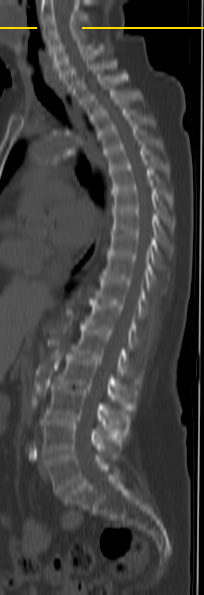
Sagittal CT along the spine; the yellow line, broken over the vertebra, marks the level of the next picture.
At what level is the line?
The line crosses the C3 vertebral body.
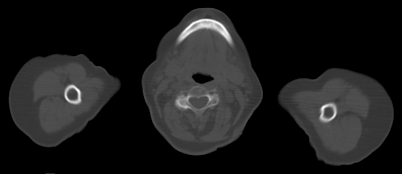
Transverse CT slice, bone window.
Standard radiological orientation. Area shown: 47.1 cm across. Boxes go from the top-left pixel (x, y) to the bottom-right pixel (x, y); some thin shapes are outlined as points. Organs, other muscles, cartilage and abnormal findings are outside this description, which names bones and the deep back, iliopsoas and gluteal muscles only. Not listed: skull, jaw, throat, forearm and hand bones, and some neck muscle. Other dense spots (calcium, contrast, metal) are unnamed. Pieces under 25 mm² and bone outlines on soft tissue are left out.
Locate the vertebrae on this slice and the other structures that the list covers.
| Structure | Location |
|---|---|
| C3 vertebra | (175, 86) to (218, 114) |
| left humerus | (319, 102) to (337, 122) |
| right humerus | (64, 84) to (80, 104) |